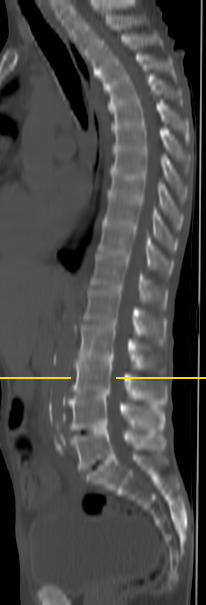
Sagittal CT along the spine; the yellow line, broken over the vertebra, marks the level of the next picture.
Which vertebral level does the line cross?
The line crosses the L3 vertebral body.
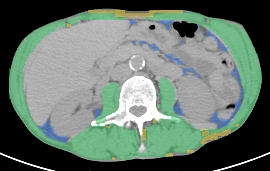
CT, axial slice, soft-tissue window, with three tissues tinted.
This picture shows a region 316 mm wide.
Tissue areas on this L3 slice:
Blue: visceral fat, 16 cm²
Yellow: subcutaneous fat, 10 cm²
Green: skeletal muscle, 137 cm²